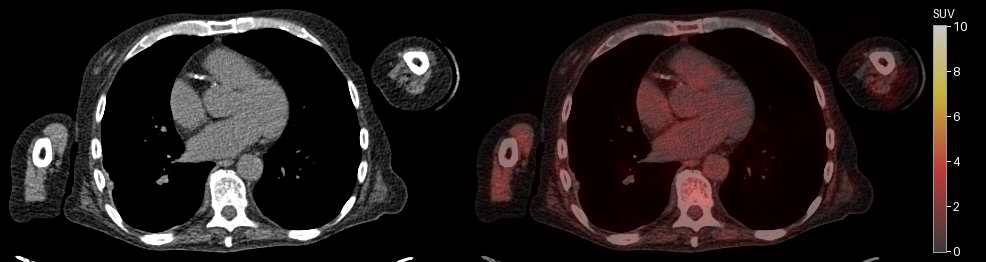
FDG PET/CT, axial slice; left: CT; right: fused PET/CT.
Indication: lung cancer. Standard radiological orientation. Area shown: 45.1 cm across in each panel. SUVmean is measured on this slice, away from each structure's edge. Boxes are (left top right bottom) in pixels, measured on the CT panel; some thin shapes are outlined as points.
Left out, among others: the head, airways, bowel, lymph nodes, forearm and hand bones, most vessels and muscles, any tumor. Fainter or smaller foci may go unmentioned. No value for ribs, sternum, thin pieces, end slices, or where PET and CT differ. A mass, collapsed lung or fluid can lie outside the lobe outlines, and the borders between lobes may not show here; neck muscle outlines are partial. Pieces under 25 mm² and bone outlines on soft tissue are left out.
Chest.
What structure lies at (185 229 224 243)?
Right deep back muscles, SUVmean about 0.8.
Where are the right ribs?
Outline 152,32 164,35 125,60 126,55 134,48 134,45 and (96 98 104 121) and (93 139 99 158) and (94 170 104 191) and (106 206 127 231) and (142 233 173 243).
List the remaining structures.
Left upper lobe: (223 29 356 140); SUVmean about 0.2
Right lower lobe: (110 141 213 231); SUVmean about 0.4
Right middle lobe: (102 36 212 172); SUVmean about 0.3
Vertebrae (parts of two levels): (207 170 258 229) and (225 236 230 246); SUVmean about 2.1
Left lower lobe: (254 122 359 228); SUVmean about 0.3
Aorta: (202 87 229 115) and (236 155 262 180); SUVmean about 1.4
Right upper lobe: outline 170,36 184,38 133,86 108,103 106,96 123,65; SUVmean about 0.3
Sternum: (206 20 239 34)
Left ventricle: (231 90 276 126); SUVmean about 1.3
Left atrium: (190 110 261 157); SUVmean about 1.5
Right humerus: (33 138 51 167); SUVmean about 0.9
Left humerus: (404 51 428 74); SUVmean about 1.0
Left ribs: (279 22 321 44) and (348 81 358 108) and (360 129 367 149) and (357 162 366 181) and (336 198 353 221) and (288 230 318 238)
Myocardium: (236 76 290 134); SUVmean about 0.7
Right atrium: (168 76 204 128); SUVmean about 1.4
Right ventricle: (205 50 256 88); SUVmean about 1.3
Left deep back muscles: (234 229 273 243); SUVmean about 0.8